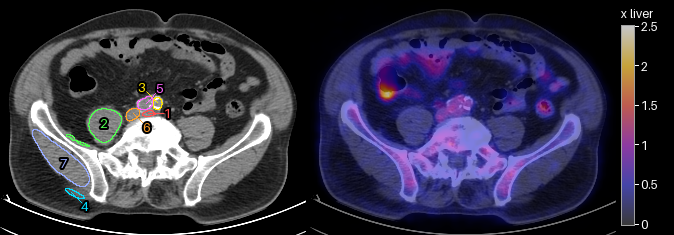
FDG PET/CT, axial slice; CT on the left, PET fused with CT on the right.
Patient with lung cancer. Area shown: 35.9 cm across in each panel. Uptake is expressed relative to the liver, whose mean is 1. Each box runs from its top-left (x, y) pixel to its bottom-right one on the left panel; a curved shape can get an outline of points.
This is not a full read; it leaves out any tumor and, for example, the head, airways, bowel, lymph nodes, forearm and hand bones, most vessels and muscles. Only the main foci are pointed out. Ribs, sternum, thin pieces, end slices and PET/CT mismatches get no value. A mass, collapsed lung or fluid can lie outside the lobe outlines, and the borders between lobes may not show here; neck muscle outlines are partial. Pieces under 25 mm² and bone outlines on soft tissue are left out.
The slice passes through the pelvis.
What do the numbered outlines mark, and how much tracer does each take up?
1: left common iliac vein
2: right psoas and iliacus, mean uptake 0.3 times the liver's
3: left common iliac artery
4: right gluteus maximus
5: right common iliac artery
6: right common iliac vein
7: right gluteus medius, mean uptake 0.3 times the liver's
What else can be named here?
Left deep back muscles: (151, 184) to (179, 207); mean uptake 0.3 times the liver's
Right deep back muscles: (110, 180) to (141, 205); mean uptake 0.3 times the liver's
Left gluteus medius: (204, 143) to (265, 194); mean uptake 0.2 times the liver's
Left psoas: (179, 117) to (211, 148); mean uptake 0.3 times the liver's
Left iliacus: outline (247, 124) (249, 126) (246, 132) (237, 142) (217, 153) (206, 154) (239, 132)
Left ilium: outline (259, 114) (269, 120) (270, 130) (267, 137) (215, 165) (202, 181) (199, 200) (186, 205) (184, 189) (197, 168) (198, 159) (218, 155) (231, 148) (247, 134); mean uptake 0.7 times the liver's
Right ilium: outline (40, 100) (46, 104) (52, 122) (68, 140) (96, 152) (107, 185) (104, 201) (98, 201) (90, 194) (91, 176) (83, 160) (33, 121) (32, 105); mean uptake 0.7 times the liver's
Sacrum: (98, 153) to (134, 177) and (156, 157) to (196, 178); mean uptake 0.8 times the liver's
Vertebrae (parts of two levels): (140, 118) to (171, 136) and (109, 124) to (186, 159) and (131, 155) to (162, 185); mean uptake 0.8 times the liver's
There is increased uptake outside the named organs at (74, 91) to (80, 96) (peak uptake 2.4 times the liver's mean).